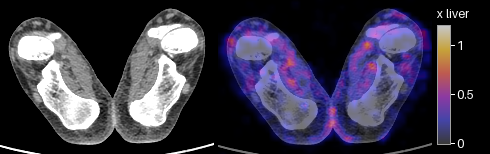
[18F]FDG PET/CT, axial view; CT on the left, PET fused with CT on the right.
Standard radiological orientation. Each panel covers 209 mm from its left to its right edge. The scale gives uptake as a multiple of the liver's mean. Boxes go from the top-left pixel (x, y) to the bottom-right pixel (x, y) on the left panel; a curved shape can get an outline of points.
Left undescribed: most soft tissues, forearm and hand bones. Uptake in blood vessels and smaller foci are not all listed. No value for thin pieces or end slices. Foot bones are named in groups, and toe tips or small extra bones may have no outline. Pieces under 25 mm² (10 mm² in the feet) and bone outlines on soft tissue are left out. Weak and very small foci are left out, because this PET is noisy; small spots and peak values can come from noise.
The slice passes through the ankles or feet.
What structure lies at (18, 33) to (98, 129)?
Right tarsal bones, about 0.1 x liver.
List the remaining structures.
Left tarsal bones: (130, 24) to (197, 125); about 0.1 x liver